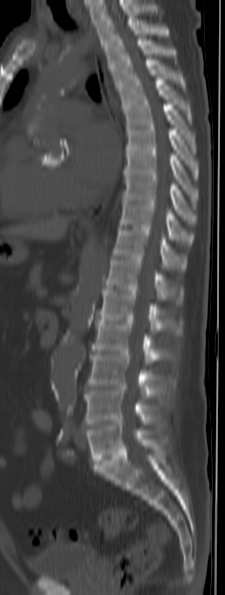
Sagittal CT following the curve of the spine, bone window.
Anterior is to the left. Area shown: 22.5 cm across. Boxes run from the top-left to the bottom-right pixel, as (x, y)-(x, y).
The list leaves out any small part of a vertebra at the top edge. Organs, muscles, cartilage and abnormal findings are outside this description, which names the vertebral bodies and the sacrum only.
T1 at (90, 5)-(107, 20). T2 at (97, 23)-(116, 44). The T3 vertebra is at (105, 43)-(126, 64). T4: (111, 63)-(134, 84). T5 at (118, 83)-(143, 105). The T6 vertebra is at (125, 105)-(151, 124). T7 at (128, 130)-(155, 149). The T8 vertebra is at (127, 155)-(155, 174). T9 at (125, 180)-(155, 199). T10 at (122, 205)-(153, 226). T11: (115, 230)-(148, 259). T12 at (108, 260)-(138, 289). The L1 vertebra is at (101, 290)-(134, 319). L2 at (95, 325)-(130, 351). L3 at (90, 355)-(128, 384). The L4 vertebra is at (86, 390)-(122, 421). L5 at (88, 425)-(122, 456). The sacrum and coccyx are at (94, 445)-(192, 579).